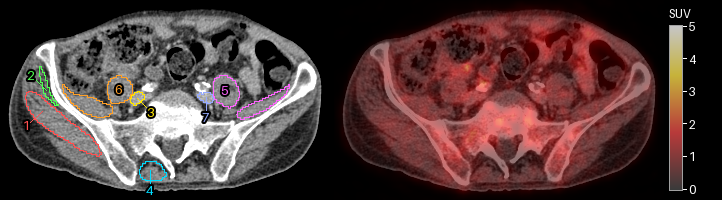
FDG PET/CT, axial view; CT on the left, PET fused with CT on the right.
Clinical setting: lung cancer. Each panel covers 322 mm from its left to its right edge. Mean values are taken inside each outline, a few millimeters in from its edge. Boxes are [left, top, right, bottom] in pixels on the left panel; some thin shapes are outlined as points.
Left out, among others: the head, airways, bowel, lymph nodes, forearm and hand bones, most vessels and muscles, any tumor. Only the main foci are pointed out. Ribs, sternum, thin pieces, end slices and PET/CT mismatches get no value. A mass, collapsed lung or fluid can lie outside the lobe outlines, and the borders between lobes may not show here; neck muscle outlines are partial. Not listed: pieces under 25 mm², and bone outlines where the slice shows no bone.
Pelvis.
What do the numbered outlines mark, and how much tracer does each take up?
1: right gluteus medius, SUVmean about 0.8
2: right gluteus minimus
3: right iliac vein
4: right deep back muscles, SUVmean about 0.7
5: left psoas and iliacus, SUVmean about 1.0
6: right iliopsoas, SUVmean about 1.1
7: left iliac vein
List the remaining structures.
Left iliac artery: [196, 83, 210, 93]
Right iliac artery: [142, 83, 156, 91]
Left deep back muscles: [179, 158, 207, 180]; SUVmean about 0.6
Left gluteus maximus: [236, 149, 267, 173]; SUVmean about 0.8
Right gluteus maximus: outline 50,137 95,158 107,169 109,176 100,176 60,153 53,147; SUVmean about 0.7
Left gluteus medius: outline 305,95 312,97 309,108 283,133 259,150 244,154 240,151 257,127; SUVmean about 0.7
Left ilium: outline 300,61 307,61 315,72 312,90 257,123 239,144 226,179 214,179 211,163 223,141 237,123 263,114 290,91; SUVmean about 1.1
Right ilium: outline 46,43 55,44 53,60 62,93 86,117 107,120 113,139 135,163 135,182 132,185 123,182 110,167 90,129 54,97 50,72 37,56 37,49; SUVmean about 1.2
Sacrum: [108, 101, 233, 174]; SUVmean about 1.6